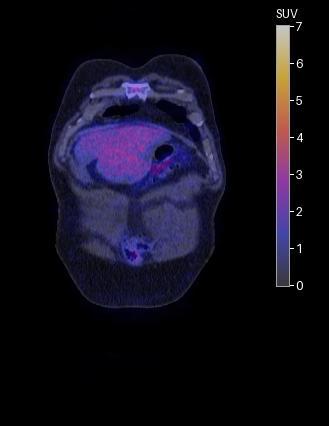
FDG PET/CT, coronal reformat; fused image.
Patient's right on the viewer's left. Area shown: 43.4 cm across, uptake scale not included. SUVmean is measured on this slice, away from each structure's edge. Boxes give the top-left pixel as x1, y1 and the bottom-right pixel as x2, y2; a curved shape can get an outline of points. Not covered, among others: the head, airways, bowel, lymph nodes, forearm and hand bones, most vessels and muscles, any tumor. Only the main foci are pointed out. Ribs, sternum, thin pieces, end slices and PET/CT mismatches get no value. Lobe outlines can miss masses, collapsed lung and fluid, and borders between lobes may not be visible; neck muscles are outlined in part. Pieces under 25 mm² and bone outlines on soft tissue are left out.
The plane lies in the front part of the trunk.
Anatomy and uptake:
Liver: x1=74 y1=126 x2=169 y2=183; mean SUV 2.1
Middle lobe of the right lung: x1=103 y1=105 x2=136 y2=115
Upper lobe of the left lung: outline 158,101 167,101 176,107 181,107 185,113 185,119 197,129 197,140 194,140 191,136 190,128 187,127 186,122 177,121 171,113 157,106
Stomach with its contents: x1=151 y1=143 x2=175 y2=162; mean SUV 0.5
Sternum: x1=125 y1=83 x2=149 y2=100